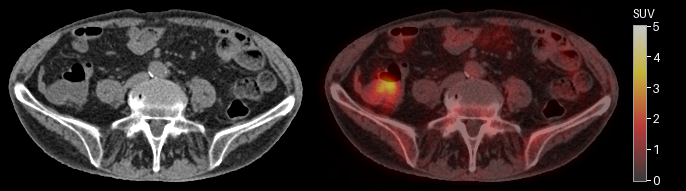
[18F]FDG PET/CT, axial slice; left: CT; right: fused PET/CT.
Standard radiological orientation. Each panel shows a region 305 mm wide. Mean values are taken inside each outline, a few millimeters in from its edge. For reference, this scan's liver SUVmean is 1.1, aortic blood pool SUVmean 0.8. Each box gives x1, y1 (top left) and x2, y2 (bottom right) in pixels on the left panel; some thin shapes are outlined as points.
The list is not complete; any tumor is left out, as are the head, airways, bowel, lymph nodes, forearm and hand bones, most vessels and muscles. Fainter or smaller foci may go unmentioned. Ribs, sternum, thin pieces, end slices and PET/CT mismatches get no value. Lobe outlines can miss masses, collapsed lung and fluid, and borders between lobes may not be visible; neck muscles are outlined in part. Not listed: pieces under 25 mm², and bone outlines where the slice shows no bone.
Lower abdomen, at the iliac crests.
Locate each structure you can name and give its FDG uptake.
On this slice:
- Aorta: x1=150 y1=62 x2=161 y2=70
- Left deep back muscles: x1=164 y1=146 x2=204 y2=179; SUVmean 0.4
- Right deep back muscles: x1=105 y1=139 x2=149 y2=178; SUVmean 0.4
- Left gluteus medius: outline 269,122 274,122 268,130 259,134 257,138 230,150 230,145 238,137
- Right gluteus medius: outline 30,109 71,129 80,139 83,153 79,153 57,131 39,122 30,113; SUVmean 0.6
- Left psoas: x1=190 y1=79 x2=214 y2=108; SUVmean 0.7
- Right psoas: x1=96 y1=80 x2=123 y2=104; SUVmean 0.6
- Left ilium: outline 292,94 294,104 286,113 239,133 224,149 220,162 210,168 209,151 216,132 252,122; SUVmean 0.8
- Right ilium: outline 16,82 23,83 44,108 97,129 101,146 98,167 93,164 84,142 74,130 16,98; SUVmean 0.8
- Vertebra: outline 130,97 158,105 181,103 184,118 203,126 203,131 172,131 167,134 158,152 158,168 153,170 155,156 145,132 140,128 132,131 129,127 113,127 113,123 132,113; SUVmean 1.0